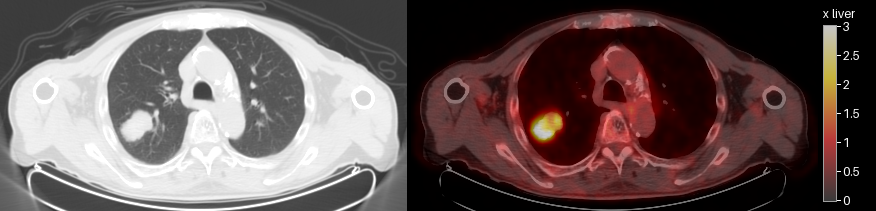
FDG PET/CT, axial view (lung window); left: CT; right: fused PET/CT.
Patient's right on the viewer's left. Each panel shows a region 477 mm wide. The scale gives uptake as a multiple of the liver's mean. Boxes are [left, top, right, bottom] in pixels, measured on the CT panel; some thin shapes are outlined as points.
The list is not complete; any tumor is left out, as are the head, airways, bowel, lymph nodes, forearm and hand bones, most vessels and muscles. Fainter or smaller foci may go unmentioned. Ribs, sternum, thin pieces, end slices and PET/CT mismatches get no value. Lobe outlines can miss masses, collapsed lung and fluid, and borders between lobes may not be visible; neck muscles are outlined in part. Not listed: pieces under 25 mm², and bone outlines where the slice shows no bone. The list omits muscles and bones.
Chest.
Outlined structures:
- Left lower lobe: [229, 137, 274, 158]
- Right lower lobe: outline 185,128 177,152 166,162 150,164
- Left upper lobe: [206, 27, 304, 153]; mean uptake 0.2 times the liver's
- Right upper lobe: [108, 28, 201, 163]; mean uptake 0.3 times the liver's
- Aorta: [196, 50, 228, 80] and [219, 99, 244, 136]; mean uptake 0.7 times the liver's
There is a focus of increased uptake in the right lung field, in or next to the right upper lobe (peak over 3 x liver, where the scale ends), at [119, 112, 151, 142].